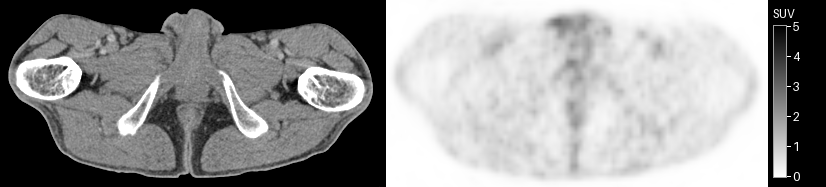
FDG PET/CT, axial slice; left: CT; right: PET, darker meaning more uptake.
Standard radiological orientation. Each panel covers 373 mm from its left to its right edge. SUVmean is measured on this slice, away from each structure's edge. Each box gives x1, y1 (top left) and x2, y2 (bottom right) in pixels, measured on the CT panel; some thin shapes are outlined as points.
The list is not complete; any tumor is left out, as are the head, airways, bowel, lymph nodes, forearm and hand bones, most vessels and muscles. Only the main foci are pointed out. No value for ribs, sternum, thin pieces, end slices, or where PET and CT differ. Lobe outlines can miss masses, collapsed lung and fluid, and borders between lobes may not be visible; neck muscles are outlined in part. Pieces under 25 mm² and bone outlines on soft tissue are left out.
Pelvic level.
Left gluteus maximus, x1=204 y1=116 x2=334 y2=169, SUVmean 0.6. Right gluteus maximus x1=56 y1=107 x2=172 y2=166: SUVmean 0.7. The left iliopsoas is at x1=287 y1=60 x2=303 y2=68. Right iliopsoas: x1=79 y1=53 x2=92 y2=65. Left inferior pubic (ischiopubic) ramus and ischium outline 219,72 226,73 241,102 266,123 266,131 250,137 239,129: SUVmean 0.8. Right inferior pubic (ischiopubic) ramus and ischium, outline 158,76 158,86 143,122 132,134 122,134 118,121 141,100, SUVmean 0.7. Left femur, x1=297 y1=67 x2=364 y2=111, SUVmean 0.3. Right femur x1=16 y1=57 x2=81 y2=99: SUVmean 0.3.